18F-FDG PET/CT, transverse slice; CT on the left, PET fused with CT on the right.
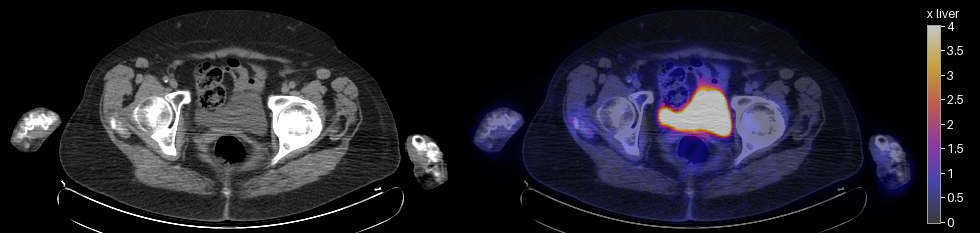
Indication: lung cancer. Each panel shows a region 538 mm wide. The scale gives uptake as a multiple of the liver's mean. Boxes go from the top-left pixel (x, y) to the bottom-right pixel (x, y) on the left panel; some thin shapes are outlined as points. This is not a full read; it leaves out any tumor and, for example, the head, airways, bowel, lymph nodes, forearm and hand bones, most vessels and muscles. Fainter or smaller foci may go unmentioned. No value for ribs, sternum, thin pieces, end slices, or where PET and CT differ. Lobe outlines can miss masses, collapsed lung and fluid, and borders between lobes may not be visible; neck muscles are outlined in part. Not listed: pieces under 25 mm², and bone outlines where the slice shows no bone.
Pelvic level.
[{"structure": "urinary bladder", "location": "(215, 92) to (265, 132)", "uptake": "peak above 4 times the liver's mean, the top of the scale"}, {"structure": "left external iliac or femoral artery", "location": "(289, 81) to (295, 88)"}, {"structure": "right femoral artery", "location": "(163, 76) to (168, 81)"}, {"structure": "left external iliac or femoral vein", "location": "(281, 84) to (289, 93)"}, {"structure": "right femoral vein", "location": "(169, 79) to (177, 88)"}, {"structure": "left gluteus maximus", "location": "outline (342, 142) (346, 148) (340, 160) (317, 178) (276, 193) (252, 197) (242, 193) (242, 187) (247, 182)", "uptake": "mean uptake 0.3 times the liver's"}, {"structure": "right gluteus maximus", "location": "(117, 142) to (209, 194)", "uptake": "mean uptake 0.3 times the liver's"}, {"structure": "right gluteus medius", "location": "(102, 85) to (116, 121)", "uptake": "mean uptake 0.4 times the liver's"}, {"structure": "right gluteus minimus", "location": "(116, 107) to (120, 120)"}, {"structure": "left iliopsoas", "location": "(298, 81) to (322, 97)", "uptake": "mean uptake 0.3 times the liver's"}, {"structure": "right iliopsoas", "location": "(141, 76) to (163, 93)", "uptake": "mean uptake 0.4 times the liver's"}, {"structure": "left hip bone around the acetabulum", "location": "outline (283, 95) (300, 99) (284, 111) (287, 129) (296, 135) (313, 131) (317, 134) (306, 145) (288, 152) (273, 164) (272, 160) (280, 148) (280, 140) (274, 131) (273, 111) (269, 102) (271, 97)", "uptake": "mean uptake 0.4 times the liver's"}, {"structure": "right acetabulum, superior pubic ramus and ischium", "location": "outline (181, 91) (189, 93) (189, 101) (180, 108) (173, 141) (175, 154) (171, 155) (163, 152) (151, 136) (164, 127) (173, 114) (165, 96)", "uptake": "mean uptake 0.6 times the liver's"}, {"structure": "left femur", "location": "(278, 101) to (321, 141)", "uptake": "mean uptake 0.3 times the liver's"}, {"structure": "right femur", "location": "(132, 97) to (171, 133) and (111, 119) to (119, 129)", "uptake": "mean uptake 0.4 times the liver's"}]
On PET there is increased uptake at (195, 84) to (269, 137), in or next to the urinary bladder (peak above 4 times the liver's mean, the top of the scale).